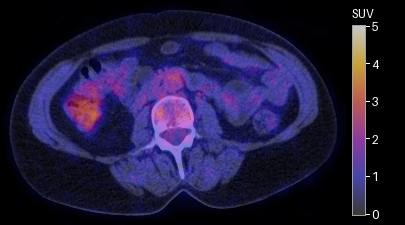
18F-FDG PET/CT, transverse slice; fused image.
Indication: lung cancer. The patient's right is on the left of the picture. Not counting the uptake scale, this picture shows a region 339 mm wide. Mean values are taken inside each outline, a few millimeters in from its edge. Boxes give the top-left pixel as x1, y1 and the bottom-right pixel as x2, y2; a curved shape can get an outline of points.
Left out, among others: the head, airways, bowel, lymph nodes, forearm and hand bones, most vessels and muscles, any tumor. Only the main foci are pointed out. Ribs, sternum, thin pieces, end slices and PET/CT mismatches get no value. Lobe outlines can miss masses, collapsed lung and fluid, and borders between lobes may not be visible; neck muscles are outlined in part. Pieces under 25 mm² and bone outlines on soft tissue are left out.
Abdomen.
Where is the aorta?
At x1=162 y1=79 x2=181 y2=91.
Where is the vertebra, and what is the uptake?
Outline 169,95 188,102 192,111 192,130 198,135 192,137 191,145 180,151 183,178 171,151 158,144 145,147 156,133 152,122 153,106; SUVmean 2.0.
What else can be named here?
Right psoas: x1=132 y1=109 x2=146 y2=142; SUVmean 0.9
Right deep back muscles: x1=115 y1=154 x2=175 y2=193; SUVmean 0.8
Left deep back muscles: x1=187 y1=143 x2=238 y2=187; SUVmean 0.8
Left psoas: x1=196 y1=100 x2=220 y2=133; SUVmean 0.9
Inferior vena cava: x1=149 y1=86 x2=163 y2=97